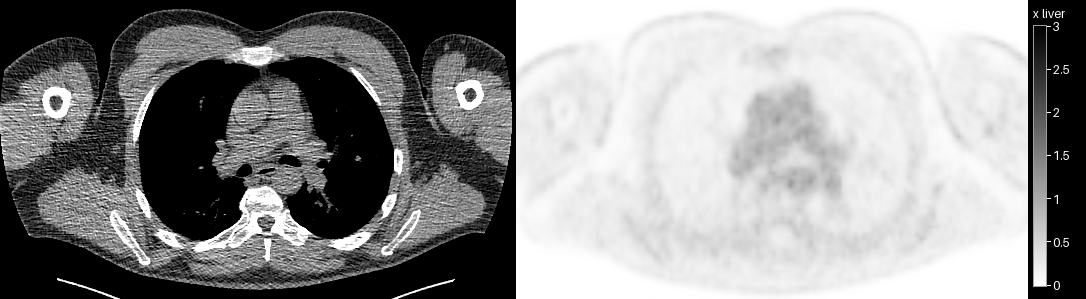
[18F]FDG PET/CT, axial slice; left: CT; right: PET, darker meaning more uptake.
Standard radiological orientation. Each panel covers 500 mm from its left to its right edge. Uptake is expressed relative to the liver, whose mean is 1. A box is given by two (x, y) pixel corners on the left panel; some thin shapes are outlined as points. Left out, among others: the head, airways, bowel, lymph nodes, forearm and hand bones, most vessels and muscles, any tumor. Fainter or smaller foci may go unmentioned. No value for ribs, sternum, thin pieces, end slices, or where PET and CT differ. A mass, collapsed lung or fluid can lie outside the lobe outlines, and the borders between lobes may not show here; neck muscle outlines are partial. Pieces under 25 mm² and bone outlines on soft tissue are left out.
The slice passes through the chest.
Structures:
- Left lower lobe: (287, 179)-(389, 238); mean uptake 0.3 times the liver's
- Right lower lobe: (149, 176)-(244, 238); mean uptake 0.3 times the liver's
- Left upper lobe: (270, 58)-(392, 180); mean uptake 0.2 times the liver's
- Right upper lobe: (140, 62)-(258, 197); mean uptake 0.2 times the liver's
- Aorta: (233, 93)-(268, 128) and (273, 165)-(303, 195); mean uptake 0.8 times the liver's
- Pulmonary artery: outline (277, 82) (296, 86) (300, 139) (313, 153) (314, 164) (322, 177) (320, 184) (304, 172) (303, 163) (292, 153) (288, 139) (280, 139) (267, 152) (231, 169) (223, 169) (224, 157) (268, 125) (271, 119) (269, 90); mean uptake 0.8 times the liver's
- Left deep back muscles: (272, 239)-(313, 264); mean uptake 0.4 times the liver's
- Right deep back muscles: (218, 239)-(262, 264); mean uptake 0.4 times the liver's
- Left humerus: (456, 80)-(483, 109); mean uptake 0.1 times the liver's
- Right humerus: (42, 87)-(71, 118); mean uptake 0.2 times the liver's
- Left scapula: outline (417, 210) (419, 216) (412, 230) (389, 254) (384, 254) (382, 249) (392, 242) (411, 214)
- Right scapula: outline (112, 211) (124, 221) (135, 242) (148, 258) (148, 263) (141, 263) (135, 252) (118, 235) (110, 220); mean uptake 0.5 times the liver's
- Sternum: (241, 47)-(273, 64)
- Vertebrae (parts of two levels): (249, 186)-(282, 206) and outline (263, 211) (279, 213) (280, 222) (299, 234) (302, 244) (292, 244) (279, 233) (272, 232) (275, 217) (264, 213) (256, 219) (259, 233) (252, 233) (239, 246) (229, 246) (232, 237) (251, 222) (252, 213) and (264, 239)-(270, 259); mean uptake 0.5 times the liver's
- Right ribs: (134, 88)-(153, 139) and (137, 190)-(150, 216) and outline (242, 209) (247, 214) (247, 221) (223, 247) (195, 250) (198, 243) (205, 242) (234, 225) (242, 216) and (158, 230)-(179, 246)
- Left ribs: (352, 68)-(377, 101) and (394, 150)-(402, 173) and (383, 194)-(396, 216) and (283, 210)-(309, 239) and (332, 233)-(368, 249)